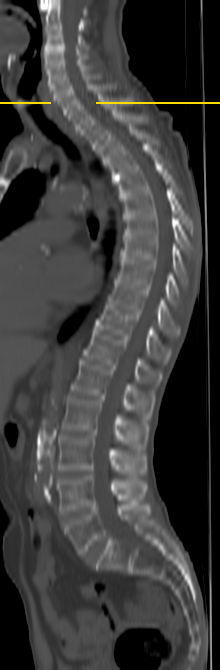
The yellow line on this side view shows where the following axial slice lies.
The slice is at C7.
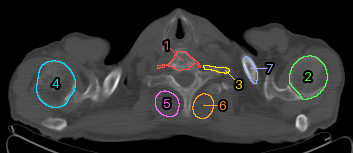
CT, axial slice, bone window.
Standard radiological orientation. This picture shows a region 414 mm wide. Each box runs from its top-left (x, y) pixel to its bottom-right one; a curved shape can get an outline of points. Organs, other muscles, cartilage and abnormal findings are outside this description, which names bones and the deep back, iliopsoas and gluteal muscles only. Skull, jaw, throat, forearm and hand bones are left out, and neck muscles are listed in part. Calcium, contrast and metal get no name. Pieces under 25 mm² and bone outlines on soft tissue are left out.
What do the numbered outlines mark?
1: C7 vertebra
2: left humerus
3: left 1st rib
4: right humerus
5: right deep back muscles
6: left deep back muscles
7: left clavicle
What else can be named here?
Part of T1: outline (193, 67) (203, 72) (214, 70) (218, 76) (208, 79) (194, 92) (189, 115) (184, 115) (183, 97) (175, 89) (166, 84) (149, 86) (148, 82) (152, 76) (170, 75) (180, 86) (186, 88) (195, 79) (195, 75) (189, 70)
Part of T2: (208, 84) to (220, 93)
Left 2nd rib: (221, 83) to (228, 88)
Right clavicle: (98, 70) to (119, 102)
Left scapula: (263, 76) to (301, 100) and (295, 114) to (309, 131)
Right scapula: (68, 79) to (100, 103) and (43, 117) to (66, 130)